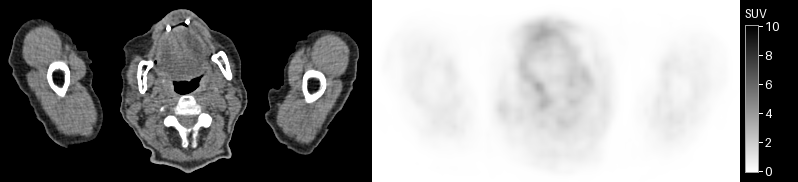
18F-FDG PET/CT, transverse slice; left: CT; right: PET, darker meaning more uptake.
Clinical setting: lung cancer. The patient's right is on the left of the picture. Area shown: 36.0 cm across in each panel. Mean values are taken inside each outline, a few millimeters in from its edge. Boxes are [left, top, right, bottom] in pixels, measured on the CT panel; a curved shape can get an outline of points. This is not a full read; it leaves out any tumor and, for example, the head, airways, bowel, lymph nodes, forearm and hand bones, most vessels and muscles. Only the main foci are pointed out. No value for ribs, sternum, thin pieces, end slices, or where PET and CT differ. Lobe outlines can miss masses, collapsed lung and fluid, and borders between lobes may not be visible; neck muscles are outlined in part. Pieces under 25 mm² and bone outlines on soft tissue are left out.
Level of the upper cervical spine.
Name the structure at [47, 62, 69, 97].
Right humerus, SUVmean 0.5.
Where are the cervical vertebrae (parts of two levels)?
At [177, 96, 195, 111] and [176, 106, 199, 114] and [199, 113, 210, 126] and [163, 116, 176, 125] and [171, 121, 187, 146] and [193, 123, 201, 137].
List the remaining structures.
Left humerus: [302, 70, 325, 103]; SUVmean 0.4
A focus of increased uptake lies at the level of the upper neck, over 4 cm in front of the spine, at [159, 24, 183, 43]; peak SUV 3.5 in this picture. A focus of increased uptake lies at the level of the upper neck, right of the midline, next to the spine, at [161, 82, 177, 107]; peak SUV 3.4 in this picture.